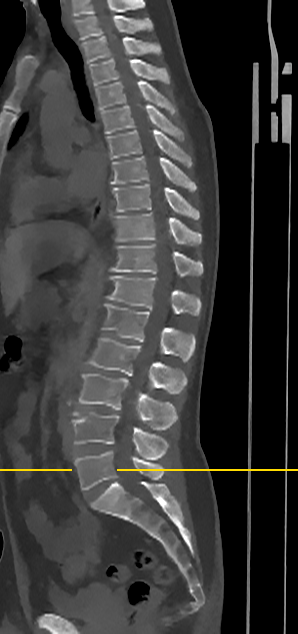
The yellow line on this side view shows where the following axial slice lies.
The line crosses the L5 vertebral body.
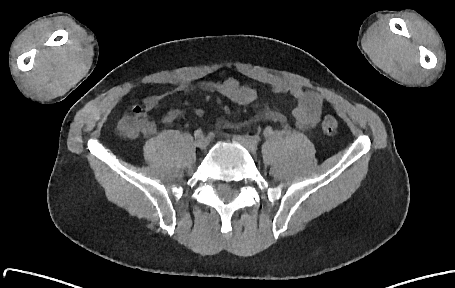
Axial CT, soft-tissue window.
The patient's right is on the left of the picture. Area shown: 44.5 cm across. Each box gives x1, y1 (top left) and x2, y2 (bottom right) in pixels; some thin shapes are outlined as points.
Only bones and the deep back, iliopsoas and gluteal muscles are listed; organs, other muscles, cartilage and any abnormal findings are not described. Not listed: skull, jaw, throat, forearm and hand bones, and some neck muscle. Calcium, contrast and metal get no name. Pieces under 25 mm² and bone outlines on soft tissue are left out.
On this slice:
L5 vertebra: x1=188 y1=142 x2=265 y2=186 and outline 210,188 218,203 225,207 235,202 240,193 246,193 255,204 237,209 230,216 230,230 222,232 216,210 197,203 197,196
Left ilium: outline 363,133 370,136 370,149 333,180 303,198 276,240 273,235 274,216 288,188 333,169
Right ilium: outline 88,138 97,139 110,157 125,169 163,185 175,212 173,235 162,229 156,207 141,189 88,151
Sacrum: x1=266 y1=185 x2=281 y2=201 and x1=171 y1=187 x2=184 y2=198
Left deep back muscles: x1=233 y1=211 x2=271 y2=253
Right deep back muscles: x1=179 y1=204 x2=218 y2=250
Left gluteus medius: outline 359,159 366,160 366,172 354,192 309,223 296,226 293,216 298,208
Right gluteus medius: outline 89,157 100,160 140,191 151,202 154,218 144,218 110,198 90,169
Left iliopsoas: x1=261 y1=131 x2=345 y2=181
Right iliopsoas: x1=122 y1=131 x2=195 y2=176